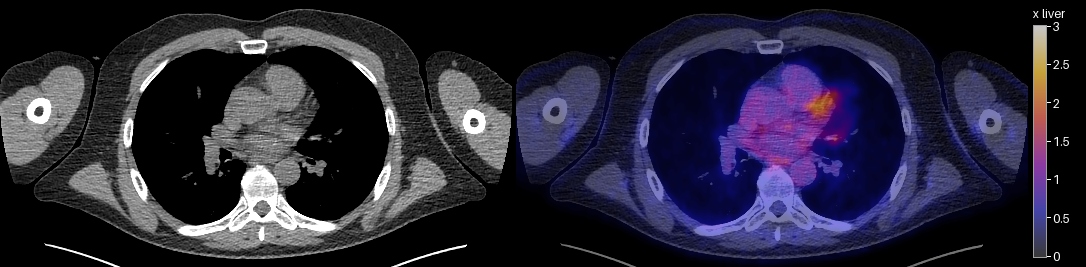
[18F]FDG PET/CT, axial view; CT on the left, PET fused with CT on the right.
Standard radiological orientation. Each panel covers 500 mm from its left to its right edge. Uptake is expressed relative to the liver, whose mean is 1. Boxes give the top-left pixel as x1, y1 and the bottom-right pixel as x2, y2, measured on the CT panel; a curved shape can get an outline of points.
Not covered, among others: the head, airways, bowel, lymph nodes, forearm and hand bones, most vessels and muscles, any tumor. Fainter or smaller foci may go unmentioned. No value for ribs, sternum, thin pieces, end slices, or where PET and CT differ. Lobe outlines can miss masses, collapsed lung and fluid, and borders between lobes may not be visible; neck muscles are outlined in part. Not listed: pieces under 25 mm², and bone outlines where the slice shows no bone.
Chest.
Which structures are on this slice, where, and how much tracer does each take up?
[{"structure": "left lower lobe", "location": "x1=287 y1=158 x2=383 y2=220", "uptake": "mean uptake 0.3 times the liver's"}, {"structure": "right lower lobe", "location": "x1=136 y1=154 x2=244 y2=223", "uptake": "mean uptake 0.3 times the liver's"}, {"structure": "right middle lobe", "location": "x1=133 y1=97 x2=220 y2=159", "uptake": "mean uptake 0.3 times the liver's"}, {"structure": "left upper lobe", "location": "x1=269 y1=48 x2=387 y2=160", "uptake": "mean uptake 0.4 times the liver's"}, {"structure": "right upper lobe", "location": "x1=141 y1=51 x2=264 y2=117", "uptake": "mean uptake 0.2 times the liver's"}, {"structure": "left atrium", "location": "x1=251 y1=132 x2=277 y2=152", "uptake": "mean uptake 0.9 times the liver's"}, {"structure": "aorta", "location": "x1=230 y1=86 x2=269 y2=122 and x1=275 y1=160 x2=300 y2=185", "uptake": "mean uptake 1.0 times the liver's"}, {"structure": "junction of the right ventricular outflow tract and the main pulmonary artery", "location": "x1=264 y1=65 x2=303 y2=107", "uptake": "mean uptake 0.9 times the liver's"}, {"structure": "pulmonary artery", "location": "x1=212 y1=144 x2=220 y2=151"}, {"structure": "left deep back muscles", "location": "x1=266 y1=224 x2=303 y2=243", "uptake": "mean uptake 0.5 times the liver's"}, {"structure": "right deep back muscles", "location": "x1=220 y1=222 x2=257 y2=243", "uptake": "mean uptake 0.5 times the liver's"}, {"structure": "left humerus", "location": "x1=463 y1=109 x2=485 y2=133", "uptake": "mean uptake 0.3 times the liver's"}, {"structure": "right humerus", "location": "x1=27 y1=98 x2=50 y2=123", "uptake": "mean uptake 0.2 times the liver's"}, {"structure": "sternum", "location": "x1=240 y1=40 x2=267 y2=53"}, {"structure": "vertebrae (parts of two levels)", "location": "x1=229 y1=173 x2=294 y2=229 and x1=258 y1=225 x2=263 y2=240", "uptake": "mean uptake 0.5 times the liver's"}, {"structure": "right ribs", "location": "x1=140 y1=61 x2=166 y2=92 and x1=124 y1=119 x2=133 y2=146 and x1=132 y1=170 x2=146 y2=200 and outline 242,197 245,207 225,228 194,235 180,232 181,227 209,224 223,218 236,207"}, {"structure": "left ribs", "location": "x1=354 y1=62 x2=376 y2=84 and x1=386 y1=110 x2=394 y2=134 and x1=374 y1=165 x2=390 y2=200 and outline 279,196 299,214 328,222 333,228 318,230 298,225 279,206"}]